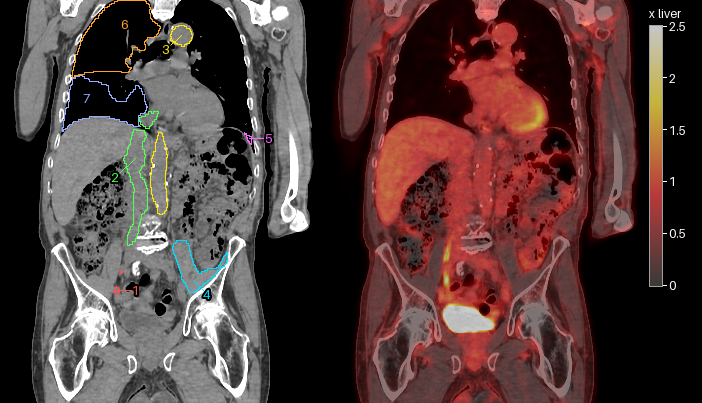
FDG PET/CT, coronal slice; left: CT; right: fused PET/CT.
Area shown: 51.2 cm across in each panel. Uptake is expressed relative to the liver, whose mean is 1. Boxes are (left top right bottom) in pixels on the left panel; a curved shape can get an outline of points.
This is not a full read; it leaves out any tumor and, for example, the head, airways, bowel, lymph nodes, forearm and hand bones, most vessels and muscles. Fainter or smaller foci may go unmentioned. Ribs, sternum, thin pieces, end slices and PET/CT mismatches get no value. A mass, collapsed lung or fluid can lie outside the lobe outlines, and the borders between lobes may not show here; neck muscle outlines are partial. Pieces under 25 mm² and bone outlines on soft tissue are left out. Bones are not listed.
The plane lies in the middle of the trunk.
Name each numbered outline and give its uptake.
1: right iliac artery
2: inferior vena cava, mean uptake 0.8 times the liver's
3: aorta, mean uptake 0.8 times the liver's
4: left iliopsoas, mean uptake 0.2 times the liver's
5: left lower lobe
6: right upper lobe, mean uptake 0.2 times the liver's
7: right lower lobe, mean uptake 0.2 times the liver's
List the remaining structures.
Urinary bladder: (120 309 170 332); peak above 2.5 times the liver's mean, the top of the scale
Liver: (52 117 132 226) and (143 138 149 153); mean uptake on this slice 1.0 times the whole liver's mean
Right middle lobe: (83 72 134 100); mean uptake 0.2 times the liver's
Left upper lobe: (171 0 251 134); mean uptake 0.2 times the liver's
Pancreas: (175 157 187 170); mean uptake 0.6 times the liver's
Stomach: (195 136 218 153) and (171 141 181 150); mean uptake 0.7 times the liver's
Myocardium: outline 199,86 207,86 213,89 223,104 225,115 221,124 213,131 188,132 178,124 178,116 187,125 195,127 211,126 216,122 218,116 216,101 204,91 195,91; mean uptake 0.9 times the liver's
Left atrium: (148 76 192 115); mean uptake 1.0 times the liver's
Right atrium: (151 107 155 109)
Left ventricle: (180 92 217 126); mean uptake 1.1 times the liver's
Left iliac artery: (165 258 173 266) and (179 280 184 286)
Left iliac vein: (136 254 168 270) and (177 286 186 301); mean uptake 0.9 times the liver's
Right common iliac vein: (121 251 135 270); mean uptake 0.8 times the liver's
Right iliac vein: (114 293 121 301)
Pulmonary artery: (131 60 168 78) and (170 50 186 68); mean uptake 0.9 times the liver's
Left gluteus medius: (234 251 255 324); mean uptake 0.2 times the liver's
Right gluteus medius: (43 261 64 338); mean uptake 0.3 times the liver's
Left gluteus minimus: outline 229,267 233,268 231,298 242,318 242,324 238,323 224,299 225,280; mean uptake 0.3 times the liver's
Right gluteus minimus: outline 63,268 73,284 75,304 73,313 67,323 63,325 58,333 55,333 68,301; mean uptake 0.3 times the liver's
Right iliopsoas: outline 115,240 120,242 120,263 109,295 104,296 81,279 74,269 73,261 75,266 85,274 89,276 90,274 95,274 97,276 102,270 104,256; mean uptake 0.2 times the liver's
There is also increased uptake at (121 277 123 283) (peak uptake 2.4 times the liver's mean), outside the named organs.